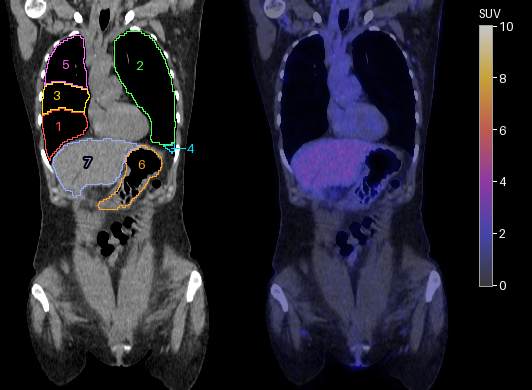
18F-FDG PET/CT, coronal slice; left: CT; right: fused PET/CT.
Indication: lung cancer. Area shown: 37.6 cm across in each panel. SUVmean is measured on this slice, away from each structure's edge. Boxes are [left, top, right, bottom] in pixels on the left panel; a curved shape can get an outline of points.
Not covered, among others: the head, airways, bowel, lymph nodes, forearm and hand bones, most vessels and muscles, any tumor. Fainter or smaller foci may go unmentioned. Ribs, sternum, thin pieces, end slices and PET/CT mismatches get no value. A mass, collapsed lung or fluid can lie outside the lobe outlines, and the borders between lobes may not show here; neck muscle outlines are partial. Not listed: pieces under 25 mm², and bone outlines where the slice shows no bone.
The plane lies in the front part of the trunk.
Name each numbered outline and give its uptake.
1: right lower lobe, SUVmean 0.3
2: left upper lobe, SUVmean 0.3
3: right middle lobe, SUVmean 0.3
4: left lower lobe
5: right upper lobe, SUVmean 0.4
6: stomach, SUVmean 0.9
7: liver, SUVmean 2.6
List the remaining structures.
Left thyroid lobe: [110, 3, 115, 20]
Right thyroid lobe: [96, 5, 99, 22]
Myocardium: outline 117,101 135,105 144,112 149,121 149,130 144,137 133,139 118,127 112,111; SUVmean 1.5
Right atrium: [85, 98, 102, 127]; SUVmean 1.4
Left ventricle: [123, 108, 145, 135]; SUVmean 1.7
Right ventricle: [95, 108, 132, 139]; SUVmean 1.8
Aorta: [88, 54, 111, 106]; SUVmean 2.0
Main pulmonary artery: [106, 77, 122, 99]; SUVmean 1.9
Left iliopsoas: [174, 296, 185, 324]
Right iliopsoas: [52, 311, 56, 319]
Left ilium: [187, 271, 200, 302]; SUVmean 1.2
Left pubic bone near the pubic tubercle: [125, 346, 128, 349]
Right ilium: [32, 283, 48, 310]; SUVmean 1.3
Left clavicle: [125, 10, 133, 22]
Right clavicle: [74, 12, 81, 22]
Right humerus: [25, 0, 45, 16]; SUVmean 0.7
Right ribs: [69, 31, 77, 36] and [54, 42, 58, 46] and [45, 54, 47, 60] and [41, 72, 44, 78] and [39, 93, 41, 100] and [38, 115, 40, 125] and [41, 150, 48, 167]
Left ribs: [130, 28, 139, 30] and [151, 35, 155, 39] and [164, 52, 167, 58] and [170, 70, 172, 78] and [175, 93, 178, 99] and [176, 114, 179, 121] and [174, 145, 178, 160]